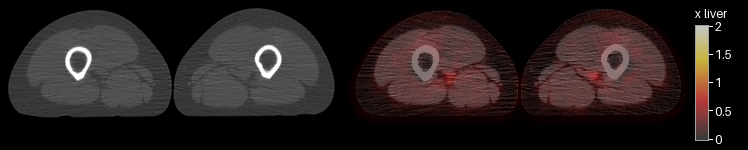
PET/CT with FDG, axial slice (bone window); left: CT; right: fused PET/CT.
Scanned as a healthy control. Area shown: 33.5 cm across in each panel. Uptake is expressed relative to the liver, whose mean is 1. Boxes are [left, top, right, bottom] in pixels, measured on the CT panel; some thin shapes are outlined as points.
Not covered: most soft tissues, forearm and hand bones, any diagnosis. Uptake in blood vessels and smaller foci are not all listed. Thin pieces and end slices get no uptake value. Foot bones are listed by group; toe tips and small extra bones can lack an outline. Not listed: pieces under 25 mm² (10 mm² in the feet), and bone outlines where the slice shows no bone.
The slice passes through the thighs.
[{"structure": "left femur", "location": "[254, 43, 281, 79]", "uptake": "mean uptake 0.1 times the liver's"}, {"structure": "right femur", "location": "[64, 45, 91, 81]", "uptake": "mean uptake 0.1 times the liver's"}]